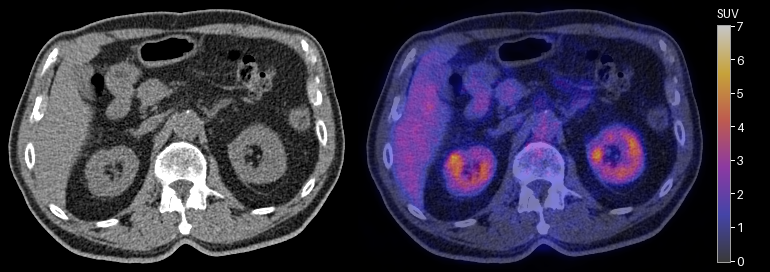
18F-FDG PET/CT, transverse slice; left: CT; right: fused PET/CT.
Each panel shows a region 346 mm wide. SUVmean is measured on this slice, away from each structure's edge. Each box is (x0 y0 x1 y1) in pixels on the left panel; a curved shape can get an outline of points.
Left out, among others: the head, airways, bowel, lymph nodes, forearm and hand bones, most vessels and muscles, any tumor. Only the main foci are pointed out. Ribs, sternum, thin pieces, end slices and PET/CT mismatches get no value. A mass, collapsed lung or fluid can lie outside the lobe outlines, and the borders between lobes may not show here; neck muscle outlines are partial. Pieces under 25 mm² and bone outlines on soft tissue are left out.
The slice passes through the abdomen.
| Structure | Location | Uptake |
|---|---|---|
| left adrenal gland | (206 103 224 116) | - |
| gallbladder | (72 63 93 96) | SUVmean 1.6, below the liver |
| left kidney | (228 125 285 182) | SUVmean 3.2, above the liver |
| right kidney | (85 146 139 195) | SUVmean 3.1, above the liver |
| liver | (35 43 99 204) | SUVmean 2.2 |
| pancreas | (137 79 165 107) | SUVmean 1.8, below the liver |
| stomach | (137 34 199 67) and (111 62 139 82) | SUVmean 0.4, well below the liver |
| aorta | (171 109 200 136) | SUVmean 1.9, similar to the liver |
| inferior vena cava | (140 116 159 132) | - |
| portal and splenic vein | (158 88 171 99) | - |
| left deep back muscles | (194 200 256 239) | SUVmean 0.8 |
| right deep back muscles | (106 208 176 245) | SUVmean 0.7 |
| left psoas | (211 160 219 182) | - |
| right psoas | (145 171 153 190) | - |
| vertebrae (parts of two levels) | (155 143 222 212) and (169 196 182 212) and (188 196 196 209) and (178 214 190 233) | SUVmean 1.5 |
| right ribs | (31 97 40 119) and (26 143 33 167) and (49 205 67 218) and (97 219 116 225) | - |
| left ribs | (315 91 321 104) and (317 120 325 142) and (303 179 314 195) and (254 206 274 213) | - |
Increased uptake in or close to the left kidney lies at (235 149 242 160) and (271 138 278 154); highest among them: peak SUV 5.2 in this picture. Increased uptake in or close to the right kidney lies at (92 155 102 176) and (122 165 127 177); brightest of these: peak SUV 5.2 in this picture.